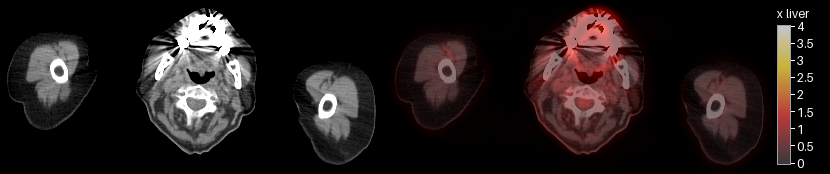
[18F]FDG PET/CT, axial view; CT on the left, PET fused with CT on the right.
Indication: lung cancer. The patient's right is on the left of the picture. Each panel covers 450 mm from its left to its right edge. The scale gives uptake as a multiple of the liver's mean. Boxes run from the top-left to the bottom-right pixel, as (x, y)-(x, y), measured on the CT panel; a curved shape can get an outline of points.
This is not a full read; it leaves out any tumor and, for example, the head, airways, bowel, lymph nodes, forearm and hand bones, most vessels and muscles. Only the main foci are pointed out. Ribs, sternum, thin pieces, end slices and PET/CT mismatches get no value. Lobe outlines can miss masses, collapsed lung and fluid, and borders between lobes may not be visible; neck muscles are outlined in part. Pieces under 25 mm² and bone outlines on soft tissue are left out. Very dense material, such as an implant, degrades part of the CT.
Level of the upper cervical spine.
Outlined structures:
Left humerus: (319, 93)-(336, 118); mean uptake 0.2 times the liver's
Right humerus: (50, 59)-(67, 82); mean uptake 0.3 times the liver's
Cervical vertebra: (172, 86)-(219, 123)
There is a focus of increased uptake at the level of the upper neck, over 4 cm in front of the spine (peak uptake 1.8 times the liver's mean), at (206, 24)-(217, 33). Focal uptake at the level of the upper neck, over 4 cm in front of the spine, at (195, 9)-(218, 16): peak uptake 1.7 times the liver's mean. A focus of increased uptake lies at the level of the upper neck, right of the midline, in front of the spine, at (180, 50)-(187, 59); peak uptake 1.6 times the liver's mean.